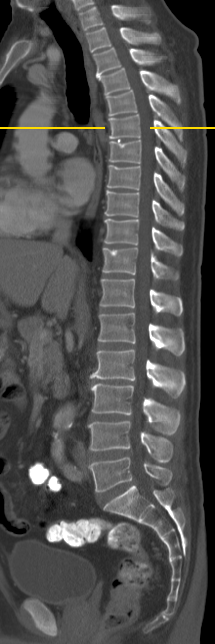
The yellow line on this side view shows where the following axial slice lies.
The line crosses the T6 vertebral body.
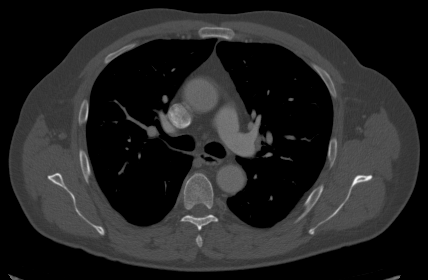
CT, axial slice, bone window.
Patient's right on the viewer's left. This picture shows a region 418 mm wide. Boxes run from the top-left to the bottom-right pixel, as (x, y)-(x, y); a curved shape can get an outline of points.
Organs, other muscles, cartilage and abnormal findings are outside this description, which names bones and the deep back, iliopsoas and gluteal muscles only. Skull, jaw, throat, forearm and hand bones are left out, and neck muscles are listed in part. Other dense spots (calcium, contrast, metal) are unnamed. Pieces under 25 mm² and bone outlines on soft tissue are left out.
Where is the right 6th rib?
At (80, 151)-(89, 183).
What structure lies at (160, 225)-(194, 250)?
Right deep back muscles.
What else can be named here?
Part of T5: (197, 235)-(202, 246)
Sternum: (199, 27)-(232, 39)
Right 5th rib: (78, 100)-(88, 124)
Right scapula: outline (54, 173) (61, 175) (65, 185) (74, 196) (80, 213) (91, 223) (100, 226) (103, 229) (103, 234) (99, 233) (77, 213) (69, 193) (48, 178)
Left 6th rib: (297, 185)-(322, 221)
Left scapula: outline (360, 174) (371, 175) (371, 178) (356, 184) (339, 210) (318, 225) (313, 233) (310, 233) (311, 228) (328, 217) (342, 203) (353, 179)
Left deep back muscles: (204, 225)-(243, 250)
Left 5th rib: (329, 139)-(336, 167)
Right 4th rib: (106, 44)-(134, 63)
T6 vertebra: (184, 173)-(212, 209) and (181, 214)-(217, 229)
Left 4th rib: (314, 65)-(336, 96)